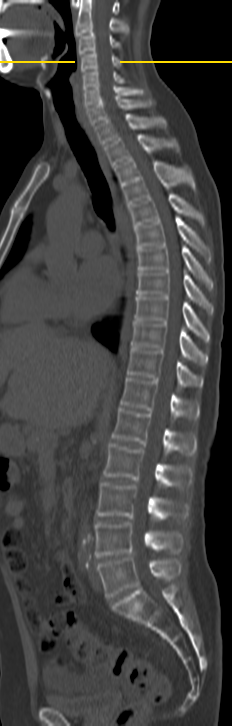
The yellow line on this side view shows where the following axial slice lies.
The slice is at C4.
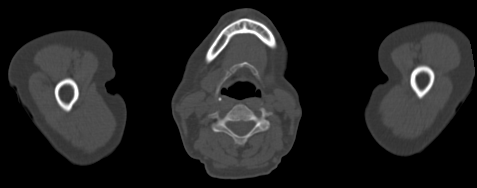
Transverse CT slice, bone window.
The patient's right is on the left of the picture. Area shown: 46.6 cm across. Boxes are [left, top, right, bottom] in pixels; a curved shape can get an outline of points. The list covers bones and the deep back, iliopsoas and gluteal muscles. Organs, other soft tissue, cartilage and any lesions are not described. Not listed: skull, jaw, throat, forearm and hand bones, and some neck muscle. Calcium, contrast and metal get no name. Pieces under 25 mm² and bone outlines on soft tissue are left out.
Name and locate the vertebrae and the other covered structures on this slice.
Labeled structures:
- C4: [209, 104, 272, 143]
- Left humerus: [410, 65, 434, 99]
- Right humerus: [54, 78, 78, 112]